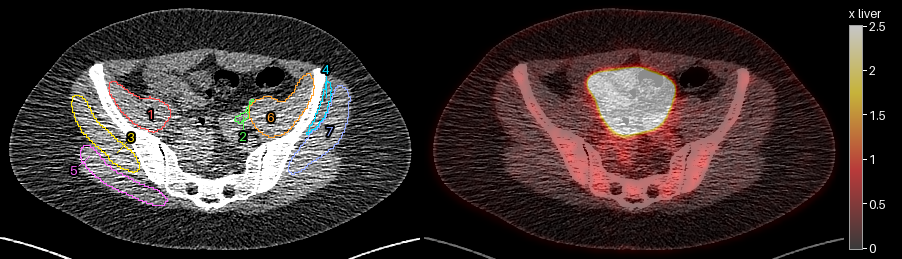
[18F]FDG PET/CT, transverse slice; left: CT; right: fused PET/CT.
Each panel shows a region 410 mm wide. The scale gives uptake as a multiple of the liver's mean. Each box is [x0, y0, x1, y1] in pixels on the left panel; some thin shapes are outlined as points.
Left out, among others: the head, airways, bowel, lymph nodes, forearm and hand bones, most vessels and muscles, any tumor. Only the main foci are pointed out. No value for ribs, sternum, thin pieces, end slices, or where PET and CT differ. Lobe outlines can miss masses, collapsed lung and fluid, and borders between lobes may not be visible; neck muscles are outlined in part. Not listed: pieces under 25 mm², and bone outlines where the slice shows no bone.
Pelvic level.
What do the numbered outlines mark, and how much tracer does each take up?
1: right iliopsoas, mean uptake 0.3 times the liver's
2: left iliac artery
3: right gluteus medius, mean uptake 0.2 times the liver's
4: left gluteus minimus
5: right gluteus maximus, mean uptake 0.2 times the liver's
6: left iliopsoas, mean uptake 0.3 times the liver's
7: left gluteus medius, mean uptake 0.2 times the liver's
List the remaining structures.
Right iliac artery: [165, 102, 174, 111]
Left iliac vein: [242, 118, 250, 128]
Right iliac vein: [171, 112, 176, 121]
Left gluteus maximus: outline 332,155 338,156 338,171 321,186 279,205 258,208 260,202; mean uptake 0.2 times the liver's
Right gluteus minimus: outline 88,81 100,106 119,132 109,128 92,111 85,89
Left ilium: outline 314,69 324,72 324,81 313,118 291,147 276,183 258,192 266,152 263,147 266,142 287,133 308,108 314,95; mean uptake 0.6 times the liver's
Right ilium: outline 98,62 102,64 108,94 117,109 132,124 147,130 161,142 159,149 164,159 161,185 148,177 131,142 103,108 89,75 92,65; mean uptake 0.6 times the liver's
Sacrum: outline 162,145 167,145 173,152 178,169 206,181 242,175 251,153 261,147 264,151 259,165 257,192 247,198 228,201 221,208 212,206 207,211 190,198 175,197 169,194 163,183 166,159; mean uptake 0.7 times the liver's
There is also increased uptake at [164, 68, 250, 134] (peak above 2.5 times the liver's mean, the top of the scale).